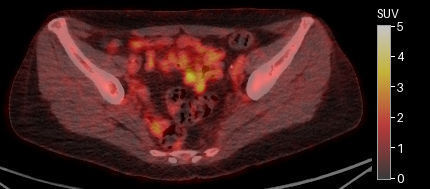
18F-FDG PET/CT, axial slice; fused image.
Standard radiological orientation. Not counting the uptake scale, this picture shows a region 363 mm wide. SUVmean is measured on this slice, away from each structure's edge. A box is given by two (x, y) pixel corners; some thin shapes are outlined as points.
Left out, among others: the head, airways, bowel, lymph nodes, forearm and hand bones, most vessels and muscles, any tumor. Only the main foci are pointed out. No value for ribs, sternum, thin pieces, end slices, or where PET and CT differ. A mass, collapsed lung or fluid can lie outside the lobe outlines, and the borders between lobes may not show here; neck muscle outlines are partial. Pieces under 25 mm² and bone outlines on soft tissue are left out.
The slice passes through the pelvis.
| Structure | Location | Uptake |
|---|---|---|
| left iliac artery | (237, 55)-(243, 62) | - |
| right iliac artery | (129, 54)-(136, 62) | - |
| left iliac vein | (232, 62)-(243, 74) | - |
| right iliac vein | (128, 63)-(138, 73) | - |
| left gluteus maximus | outline (310, 94) (318, 95) (319, 100) (309, 117) (272, 131) (237, 152) (225, 152) (224, 146) (238, 131) (268, 111) | SUVmean about 0.6 |
| right gluteus maximus | outline (54, 101) (64, 102) (130, 131) (145, 145) (150, 157) (140, 158) (113, 143) (68, 127) (53, 113) (51, 103) | SUVmean about 0.6 |
| left gluteus medius | outline (320, 35) (327, 43) (327, 73) (322, 84) (312, 93) (271, 105) (272, 98) (306, 66) | SUVmean about 0.8 |
| right gluteus medius | outline (41, 47) (48, 49) (59, 68) (103, 112) (68, 100) (51, 99) (44, 94) (37, 64) | SUVmean about 0.8 |
| left gluteus minimus | outline (309, 32) (313, 32) (316, 38) (305, 64) (291, 80) (273, 91) | SUVmean about 0.7 |
| right gluteus minimus | outline (50, 37) (91, 81) (98, 96) (59, 66) | SUVmean about 0.7 |
| left iliopsoas | outline (291, 29) (296, 31) (292, 39) (270, 59) (251, 71) (244, 67) (244, 56) | SUVmean about 0.8 |
| right iliopsoas | (77, 42)-(126, 76) | SUVmean about 0.7 |
| left ilium | outline (303, 17) (310, 17) (313, 21) (291, 60) (266, 92) (252, 99) (247, 93) (249, 77) (291, 41) | SUVmean about 1.4 |
| right ilium | outline (57, 18) (64, 19) (66, 31) (78, 50) (117, 79) (123, 90) (119, 103) (110, 103) (103, 97) (94, 82) (70, 58) (58, 36) (48, 28) (48, 24) | SUVmean about 1.4 |
| sacrum | (151, 150)-(200, 162) and (204, 148)-(217, 155) | - |